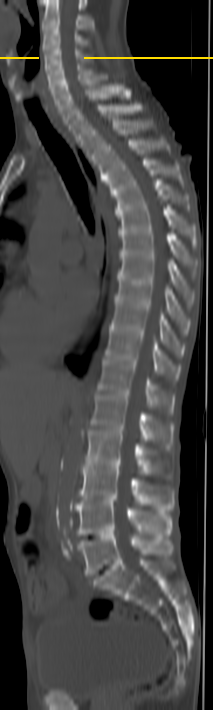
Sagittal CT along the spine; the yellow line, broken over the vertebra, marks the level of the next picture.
The line runs through the body of C4.
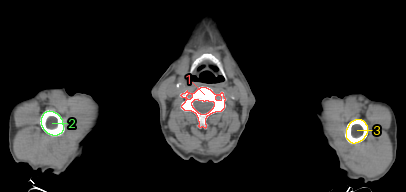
Axial CT, soft-tissue window.
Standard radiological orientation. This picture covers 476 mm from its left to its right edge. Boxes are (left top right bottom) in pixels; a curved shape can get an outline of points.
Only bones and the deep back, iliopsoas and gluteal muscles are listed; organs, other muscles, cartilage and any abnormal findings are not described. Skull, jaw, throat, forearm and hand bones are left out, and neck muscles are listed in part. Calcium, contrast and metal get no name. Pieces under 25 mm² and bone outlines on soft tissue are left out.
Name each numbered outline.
1: C4 vertebra
2: right humerus
3: left humerus